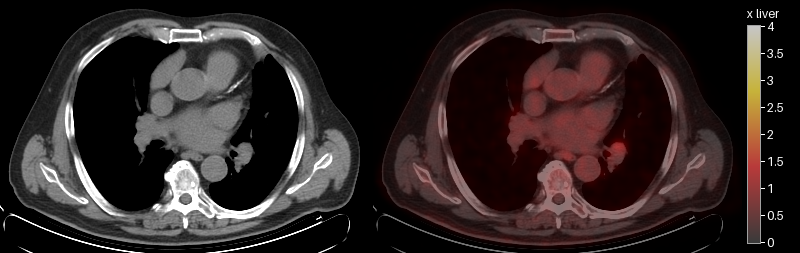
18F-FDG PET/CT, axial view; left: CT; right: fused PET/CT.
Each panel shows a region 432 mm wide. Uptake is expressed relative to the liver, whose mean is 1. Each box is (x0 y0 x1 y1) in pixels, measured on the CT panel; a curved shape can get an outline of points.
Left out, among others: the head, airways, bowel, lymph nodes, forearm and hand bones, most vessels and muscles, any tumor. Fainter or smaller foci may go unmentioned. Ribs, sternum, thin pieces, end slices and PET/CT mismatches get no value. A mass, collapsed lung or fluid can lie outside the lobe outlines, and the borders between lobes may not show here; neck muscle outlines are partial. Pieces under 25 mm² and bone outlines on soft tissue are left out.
Thoracic level.
Anatomy and uptake:
Lower lobe of the left lung: (209 145 290 209); about 0.2 x liver
Lower lobe of the right lung: (83 142 171 210); about 0.2 x liver
Middle lobe of the right lung: (79 56 157 142)
Upper lobe of the left lung: (231 55 297 150); about 0.2 x liver
Upper lobe of the right lung: outline 125,38 178,44 159,60 148,55 134,56 115,68 89,72 78,89 80,101 121,142 128,143 83,157 76,139 74,121 74,104 80,76 99,53
Left atrium: (180 113 221 143)
Right atrium: (151 62 174 91); about 0.7 x liver
Aorta: (171 70 206 100) and (200 156 226 182); about 0.7 x liver
Pulmonary trunk: (202 51 235 89); about 0.6 x liver
Pulmonary artery: (139 122 170 142) and (241 149 251 161)
Left paraspinal muscles: (189 212 220 229); about 0.4 x liver
Right paraspinal muscles: (147 211 181 229); about 0.4 x liver
Left scapula: outline 326,154 330,154 331,156 331,160 326,166 316,169 306,182 292,192 287,192 291,187 305,181 312,173 314,165
Right scapula: outline 42,164 55,172 60,183 70,194 82,197 87,202 80,202 66,193 57,183 48,180 41,168
Sternum: (169 28 202 41)
Vertebrae (parts of two levels): (168 162 212 217) and (183 218 186 226); about 0.6 x liver
Right ribs: outline 100,43 106,45 81,69 79,68 83,58 and (66 105 73 138) and outline 76,160 81,163 96,191 109,205 108,208 117,214 105,211 89,194 79,175
Left ribs: (288 72 303 109) and (289 137 304 175) and outline 201,192 217,206 229,211 246,211 269,199 272,201 254,216 219,217 201,196